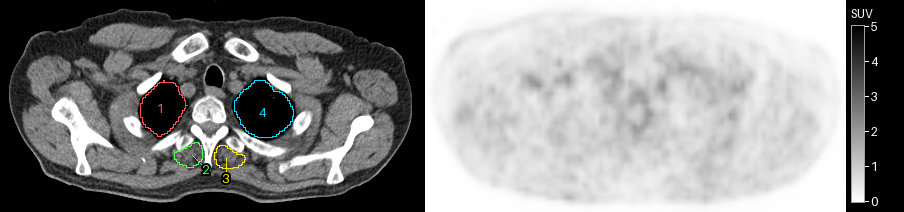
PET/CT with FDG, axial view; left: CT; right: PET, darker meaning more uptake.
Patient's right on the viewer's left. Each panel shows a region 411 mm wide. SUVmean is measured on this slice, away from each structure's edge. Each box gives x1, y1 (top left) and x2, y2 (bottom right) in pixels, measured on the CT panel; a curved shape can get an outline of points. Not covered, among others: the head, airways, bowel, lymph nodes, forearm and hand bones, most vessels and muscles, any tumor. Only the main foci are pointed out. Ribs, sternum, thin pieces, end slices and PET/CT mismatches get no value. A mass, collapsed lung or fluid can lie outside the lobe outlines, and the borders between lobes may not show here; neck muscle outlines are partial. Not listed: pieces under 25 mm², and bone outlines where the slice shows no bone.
The slice passes through the thoracic inlet.
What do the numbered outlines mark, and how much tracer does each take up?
1: upper lobe of the right lung, mean SUV 0.8
2: right paraspinal muscles, mean SUV 0.8
3: left paraspinal muscles, mean SUV 0.8
4: upper lobe of the left lung, mean SUV 0.8
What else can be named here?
Left clavicle: x1=227 y1=39 x2=259 y2=60; mean SUV 1.0
Right clavicle: x1=168 y1=34 x2=206 y2=60; mean SUV 1.1
Left scapula: outline 361,115 368,115 373,122 356,135 341,159 340,181 327,181 330,167 327,159 294,164 297,157 315,155 318,150 323,153 342,145 353,120; mean SUV 0.7
Right scapula: outline 62,98 73,100 96,132 112,146 92,143 86,148 88,174 77,172 78,159 71,143 71,132 52,115 54,105; mean SUV 0.9
Vertebrae (parts of two levels): x1=193 y1=95 x2=225 y2=122 and x1=191 y1=126 x2=201 y2=131 and x1=217 y1=126 x2=227 y2=131 and outline 191,129 201,132 208,138 213,137 217,132 227,131 213,146 209,170 203,168 205,149 202,142 and x1=177 y1=135 x2=192 y2=150 and x1=226 y1=137 x2=242 y2=151; mean SUV 1.2
Right ribs: x1=137 y1=74 x2=161 y2=93 and x1=125 y1=117 x2=141 y2=136 and x1=154 y1=132 x2=179 y2=148
Left ribs: x1=268 y1=75 x2=290 y2=93 and x1=293 y1=112 x2=309 y2=133 and outline 236,130 265,145 282,149 282,151 278,154 260,153 244,144